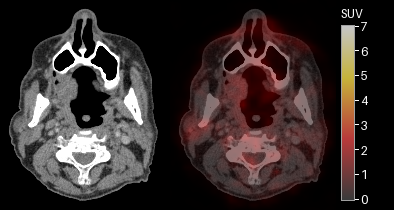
[18F]FDG PET/CT, axial slice; CT on the left, PET fused with CT on the right.
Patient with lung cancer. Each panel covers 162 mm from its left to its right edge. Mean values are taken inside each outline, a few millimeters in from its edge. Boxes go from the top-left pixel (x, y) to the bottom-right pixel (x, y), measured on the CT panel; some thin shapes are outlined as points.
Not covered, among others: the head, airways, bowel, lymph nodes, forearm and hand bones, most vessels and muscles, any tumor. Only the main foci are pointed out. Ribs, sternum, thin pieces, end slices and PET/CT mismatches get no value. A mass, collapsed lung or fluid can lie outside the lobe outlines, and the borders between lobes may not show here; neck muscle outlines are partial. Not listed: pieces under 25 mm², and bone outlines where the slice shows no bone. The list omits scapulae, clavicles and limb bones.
Level of the upper cervical spine.
On this slice:
Cervical vertebrae (parts of two levels): (81, 131) to (89, 133) and (57, 134) to (109, 184); SUVmean about 0.9